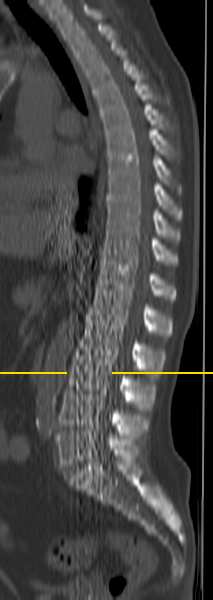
Sagittal CT along the spine; the yellow line, broken over the vertebra, marks the level of the next picture.
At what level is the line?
The slice is at L3.
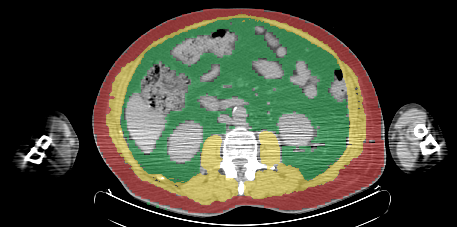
CT, axial slice, soft-tissue window, with three tissues tinted.
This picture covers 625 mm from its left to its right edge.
Tissue areas on this L3 slice:
Yellow: skeletal muscle, 168 cm²
Green: visceral fat, 298 cm²
Red: subcutaneous fat, 185 cm²